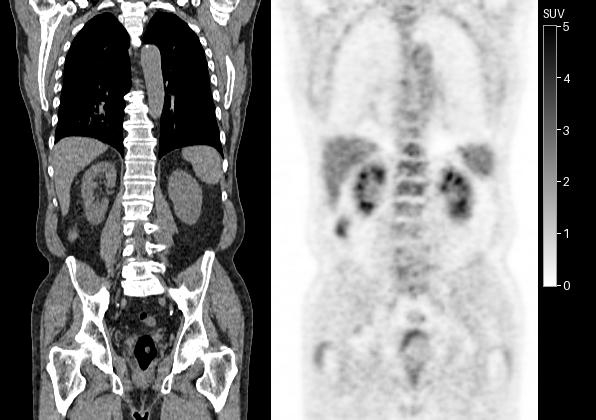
18F-FDG PET/CT, coronal reformat; left: CT; right: PET, darker meaning more uptake.
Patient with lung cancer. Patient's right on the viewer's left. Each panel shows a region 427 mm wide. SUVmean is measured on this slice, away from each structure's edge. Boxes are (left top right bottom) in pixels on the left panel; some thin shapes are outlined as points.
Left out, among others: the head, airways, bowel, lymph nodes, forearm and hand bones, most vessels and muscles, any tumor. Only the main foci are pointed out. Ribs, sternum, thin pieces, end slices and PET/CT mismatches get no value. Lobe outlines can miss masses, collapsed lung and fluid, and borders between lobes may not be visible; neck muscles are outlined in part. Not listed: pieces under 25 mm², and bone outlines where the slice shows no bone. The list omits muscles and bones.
The plane lies in the back part of the trunk.
Left kidney (167 169 201 224): SUVmean 3.1, above the liver. The right kidney is at (81 161 115 222), SUVmean 2.8, above the liver. The liver is at (53 137 107 215), SUVmean 2.2. Left lower lobe (159 64 221 156): SUVmean 0.4, well below the liver. Right lower lobe, (55 66 129 153), SUVmean 0.5, well below the liver. Left upper lobe, (143 13 207 74), SUVmean 0.3, well below the liver. The right upper lobe is at (64 13 128 81), SUVmean 0.4, well below the liver. Spleen (181 144 221 183): SUVmean 2.0, similar to the liver. Aorta, (141 45 164 119), SUVmean 1.8, below the liver.
Increased uptake in or close to the left kidney lies at (175 172 180 179), (183 178 190 183) and (186 201 193 209); brightest of these: peak SUV 4.9 in this picture. Increased uptake in or close to the right kidney lies at (90 174 94 177), (90 202 99 207) and (105 171 110 177); highest among them: peak SUV 4.7 in this picture.